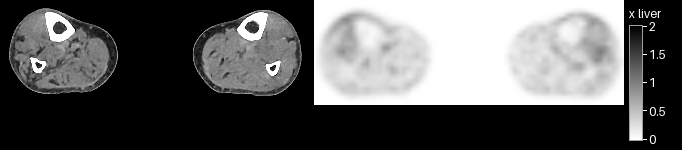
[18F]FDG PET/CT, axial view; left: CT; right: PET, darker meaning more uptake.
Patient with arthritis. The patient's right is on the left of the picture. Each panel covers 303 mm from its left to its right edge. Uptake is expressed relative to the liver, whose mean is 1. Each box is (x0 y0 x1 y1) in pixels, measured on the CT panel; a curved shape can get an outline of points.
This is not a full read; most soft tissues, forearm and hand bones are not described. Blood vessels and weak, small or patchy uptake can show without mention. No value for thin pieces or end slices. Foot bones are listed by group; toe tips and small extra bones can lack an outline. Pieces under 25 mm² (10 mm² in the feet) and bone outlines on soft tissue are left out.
The slice passes through the lower legs.
Structures:
Left fibula: (266 59 280 75)
Right fibula: (31 56 45 72)
Left tibia: (238 12 268 40); mean uptake 0.2 times the liver's
Right tibia: (45 12 74 42); mean uptake 0.2 times the liver's